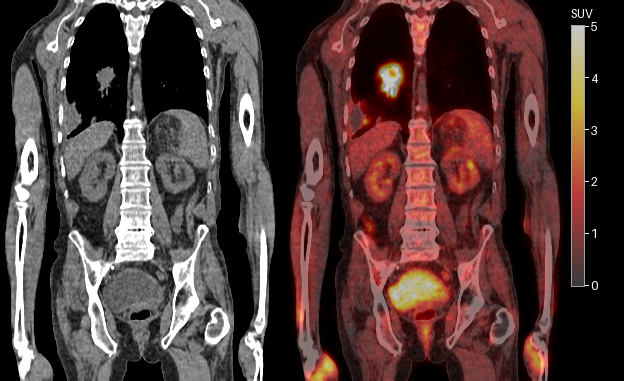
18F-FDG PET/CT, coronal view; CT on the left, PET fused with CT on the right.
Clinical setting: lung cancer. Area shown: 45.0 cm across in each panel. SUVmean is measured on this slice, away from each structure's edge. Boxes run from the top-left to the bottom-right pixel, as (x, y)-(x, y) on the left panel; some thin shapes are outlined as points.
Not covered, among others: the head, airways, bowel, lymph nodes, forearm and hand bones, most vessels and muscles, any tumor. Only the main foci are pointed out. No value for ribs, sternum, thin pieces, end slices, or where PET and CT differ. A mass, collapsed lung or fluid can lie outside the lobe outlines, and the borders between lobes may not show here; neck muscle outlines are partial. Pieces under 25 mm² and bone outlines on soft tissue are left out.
The plane lies in the back part of the trunk.
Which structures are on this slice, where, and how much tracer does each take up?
Left adrenal gland: (155, 126)-(158, 134). Urinary bladder (113, 272)-(159, 307): peak above SUV 5, the top of the scale. Left kidney, (155, 154)-(193, 192), SUVmean 1.7, above the liver. The right kidney is at (78, 152)-(115, 200), SUVmean 1.8, above the liver. Liver (64, 122)-(113, 179): SUVmean 1.4. Left lower lobe, (142, 2)-(207, 123), SUVmean 0.3, well below the liver. The right lower lobe is at (66, 24)-(127, 140) and (69, 124)-(81, 136), SUVmean 0.3, well below the liver. The right upper lobe is at (76, 4)-(120, 37), SUVmean 0.3, well below the liver. The spleen is at (165, 109)-(207, 166), SUVmean 1.6, similar to the liver. Aorta: (132, 75)-(142, 112). The right gluteus maximus is at (57, 293)-(68, 324) and (74, 353)-(81, 369). Left gluteus medius (201, 235)-(223, 303): SUVmean 1.0. Right gluteus medius, (62, 240)-(79, 305), SUVmean 0.8. Left gluteus minimus, (193, 259)-(207, 303), SUVmean 0.8. Right gluteus minimus: (81, 283)-(84, 290). The left psoas is at (149, 169)-(169, 243), SUVmean 1.0. Left iliopsoas (172, 238)-(195, 262): SUVmean 0.8. Right psoas, (104, 169)-(118, 235), SUVmean 1.1. Right iliacus: (84, 240)-(99, 258). Left ilium, acetabulum and ischium, outline (198, 225) (205, 225) (207, 232) (200, 242) (193, 259) (193, 290) (195, 291) (197, 303) (184, 324) (176, 330) (167, 346) (163, 348) (161, 340) (168, 333) (171, 326) (172, 302) (176, 288) (172, 270) (176, 263) (185, 261) (196, 249), SUVmean 0.9. Right ilium and ischium outline (71, 231) (76, 231) (80, 236) (87, 258) (90, 261) (98, 261) (99, 263) (101, 279) (96, 289) (96, 296) (103, 312) (106, 331) (110, 339) (115, 343) (115, 352) (110, 356) (95, 344) (92, 339) (91, 319) (88, 314) (90, 297) (86, 286) (85, 268) (76, 244) (69, 237): SUVmean 1.1. Sacrum (114, 248)-(152, 262) and (100, 261)-(112, 273): SUVmean 1.5. The left femur is at (205, 308)-(228, 344) and (192, 306)-(196, 311), SUVmean 0.3. Left humerus (239, 94)-(253, 145): SUVmean 0.6. Right humerus, (15, 137)-(37, 200), SUVmean 0.5. The left scapula is at outline (197, 0) (203, 2) (207, 8) (209, 16) (212, 19) (219, 19) (220, 23) (217, 27) (214, 27) (213, 29) (208, 18) (206, 9) (203, 7) (201, 2). Right scapula at outline (74, 9) (72, 14) (59, 24) (57, 32) (57, 48) (55, 52) (52, 52) (47, 48) (48, 43) (54, 40) (59, 24) (63, 17) (69, 15) and (74, 0)-(81, 7). Vertebrae (parts of 11 levels), (119, 0)-(134, 8) and (137, 0)-(153, 8) and (125, 15)-(143, 35) and (126, 34)-(142, 50) and (129, 51)-(137, 53) and (125, 118)-(138, 123) and (123, 126)-(144, 142) and (119, 146)-(150, 164) and (121, 167)-(148, 185) and (121, 188)-(150, 207) and (115, 210)-(152, 230) and (116, 229)-(153, 247), SUVmean 1.7. Right ribs: (92, 0)-(117, 5) and (120, 13)-(125, 22) and (74, 17)-(83, 25) and (67, 38)-(73, 48) and (64, 56)-(68, 67) and (62, 77)-(64, 89) and (59, 105)-(61, 123) and (57, 133)-(61, 142) and (60, 158)-(64, 175) and (64, 191)-(67, 196). Left ribs: (152, 0)-(162, 8) and (182, 6)-(193, 16) and (144, 15)-(148, 22) and (196, 28)-(202, 38) and (201, 47)-(206, 57) and (203, 66)-(207, 76) and (206, 90)-(211, 108) and (208, 126)-(214, 136) and (210, 146)-(214, 160) and (207, 182)-(209, 190).
On PET there is increased uptake at (105, 276)-(150, 307), in or next to the urinary bladder (peak above SUV 5, the top of the scale).
An area of increased uptake lies in the right lung field, in or next to the right lower lobe, covering (93, 62)-(117, 97); peak above SUV 5, the top of the scale. Focal uptake in or next to an elbow, forearm or hand, at (40, 362)-(44, 367): peak SUV 4.4 in this picture.